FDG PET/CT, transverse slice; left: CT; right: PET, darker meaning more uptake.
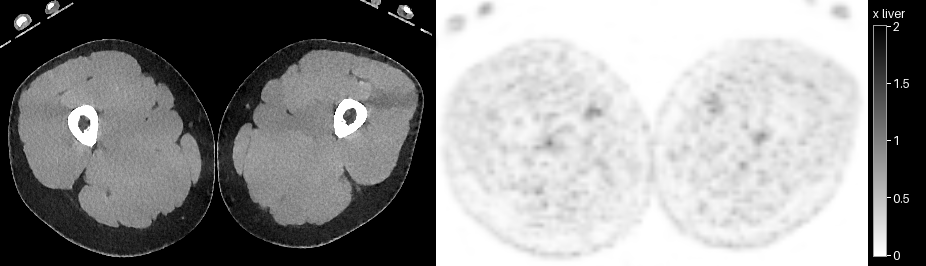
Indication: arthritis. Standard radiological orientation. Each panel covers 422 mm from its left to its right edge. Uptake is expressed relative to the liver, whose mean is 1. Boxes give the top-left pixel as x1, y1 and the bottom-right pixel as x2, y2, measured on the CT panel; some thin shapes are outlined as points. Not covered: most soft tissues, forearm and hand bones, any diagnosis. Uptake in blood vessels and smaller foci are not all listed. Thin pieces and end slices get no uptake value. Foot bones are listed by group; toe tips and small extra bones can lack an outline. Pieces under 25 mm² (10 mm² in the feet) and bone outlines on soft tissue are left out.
The slice passes through the thighs.
| Structure | Location | Uptake |
|---|---|---|
| left femur | x1=334 y1=97 x2=368 y2=137 | about 0.1 x liver |
| right femur | x1=68 y1=103 x2=98 y2=145 | about 0.1 x liver |